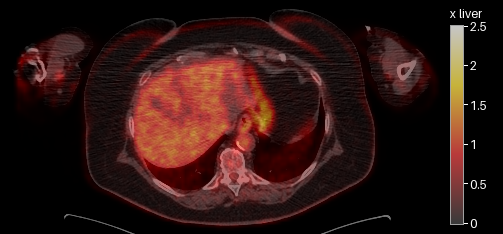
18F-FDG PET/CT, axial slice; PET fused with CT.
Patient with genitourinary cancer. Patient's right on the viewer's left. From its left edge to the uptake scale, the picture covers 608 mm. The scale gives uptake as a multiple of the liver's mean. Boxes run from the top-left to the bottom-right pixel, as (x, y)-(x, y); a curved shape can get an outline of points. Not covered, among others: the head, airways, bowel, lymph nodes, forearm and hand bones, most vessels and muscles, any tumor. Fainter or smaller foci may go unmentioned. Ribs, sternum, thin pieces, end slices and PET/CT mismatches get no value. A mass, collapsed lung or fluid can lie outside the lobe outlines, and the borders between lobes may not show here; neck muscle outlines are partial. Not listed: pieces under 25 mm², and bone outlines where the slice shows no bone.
Level of the lung bases and upper abdomen.
Anatomy and uptake:
Liver: (134, 58)-(253, 166); mean uptake on this slice 1.0 times the whole liver's mean
Left lower lobe: (254, 103)-(323, 181); mean uptake 0.3 times the liver's
Right lower lobe: outline (224, 135) (224, 139) (216, 149) (211, 177) (200, 187) (179, 189) (169, 186) (157, 178) (147, 166) (147, 161) (165, 169) (185, 166) (204, 154); mean uptake 0.4 times the liver's
Aorta: (236, 132)-(255, 152); mean uptake 0.9 times the liver's
Inferior vena cava: (218, 118)-(234, 134); mean uptake 1.0 times the liver's
Left deep back muscles: (240, 186)-(277, 200); mean uptake 0.3 times the liver's
Right deep back muscles: (190, 187)-(232, 207); mean uptake 0.3 times the liver's
Left humerus: (397, 60)-(415, 80); mean uptake 0.3 times the liver's
Right humerus: (29, 49)-(46, 81); mean uptake 0.4 times the liver's
Vertebrae (parts of two levels): (221, 149)-(248, 183) and (225, 182)-(242, 195); mean uptake 0.6 times the liver's
Right ribs: (140, 71)-(150, 85) and (129, 117)-(133, 136) and (203, 173)-(220, 189) and (154, 179)-(184, 196)
Left ribs: (311, 72)-(321, 84) and (325, 113)-(328, 132) and (291, 163)-(315, 186) and (246, 170)-(268, 184)